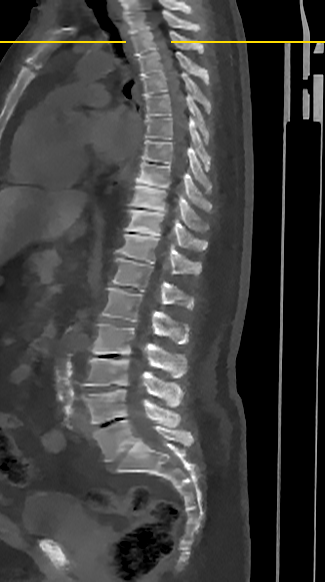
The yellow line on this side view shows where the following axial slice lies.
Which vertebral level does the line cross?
The line crosses the T2 vertebral body.
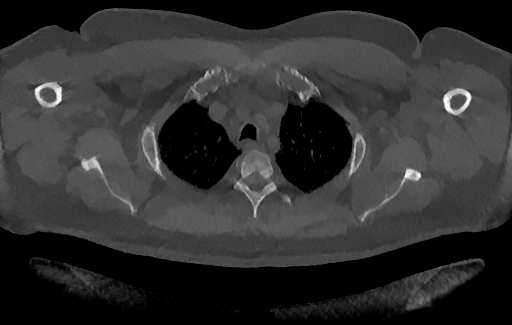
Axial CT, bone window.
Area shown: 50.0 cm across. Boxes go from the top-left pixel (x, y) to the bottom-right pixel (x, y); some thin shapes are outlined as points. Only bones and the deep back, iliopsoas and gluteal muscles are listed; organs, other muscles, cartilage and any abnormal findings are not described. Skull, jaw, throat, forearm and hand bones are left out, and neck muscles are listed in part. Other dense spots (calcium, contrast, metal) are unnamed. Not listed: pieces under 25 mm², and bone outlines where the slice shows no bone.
The T2 vertebra is at (241, 152) to (272, 178) and outline (236, 184) (246, 185) (253, 193) (261, 192) (265, 187) (273, 185) (277, 189) (261, 199) (257, 207) (257, 217) (253, 220) (252, 204) (243, 192) (235, 188). Part of T3 at (279, 195) to (291, 204). Left 1st rib at (279, 66) to (317, 99). The left 2nd rib is at (351, 125) to (365, 173). The right 1st rib is at (186, 68) to (221, 99). Right 2nd rib: (141, 116) to (159, 172). The sternum is at (224, 62) to (279, 83). Left humerus: (444, 87) to (472, 114). Right humerus at (34, 81) to (62, 108). Left scapula at outline (410, 167) (421, 173) (420, 181) (405, 183) (395, 197) (362, 220) (367, 210) (377, 207) (385, 198) (396, 192) (405, 172). Right scapula: outline (90, 156) (95, 156) (99, 161) (109, 188) (121, 198) (128, 199) (134, 211) (130, 211) (125, 203) (110, 194) (99, 175) (84, 171) (81, 161). The left deep back muscles are at (260, 197) to (291, 226). The right deep back muscles are at (215, 194) to (250, 224).